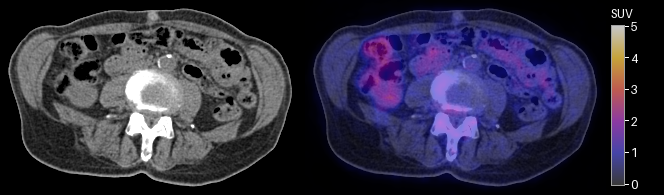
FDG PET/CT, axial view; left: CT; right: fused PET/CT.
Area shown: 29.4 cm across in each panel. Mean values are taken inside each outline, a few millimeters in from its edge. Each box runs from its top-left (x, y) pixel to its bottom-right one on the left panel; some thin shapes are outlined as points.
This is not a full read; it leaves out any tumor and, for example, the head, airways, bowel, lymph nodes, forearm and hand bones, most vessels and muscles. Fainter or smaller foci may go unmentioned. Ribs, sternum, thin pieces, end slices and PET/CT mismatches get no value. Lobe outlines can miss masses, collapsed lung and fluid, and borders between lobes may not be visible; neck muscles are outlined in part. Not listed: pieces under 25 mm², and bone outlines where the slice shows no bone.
The slice passes through the abdomen.
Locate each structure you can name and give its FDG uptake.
| Structure | Location | Uptake |
|---|---|---|
| right kidney | (67, 82) to (97, 105) | mean SUV 1.9 |
| aorta | (158, 54) to (175, 70) | mean SUV 1.1 |
| left paraspinal muscles | (155, 133) to (206, 169) | mean SUV 0.6 |
| right paraspinal muscles | (84, 125) to (137, 164) | mean SUV 0.5 |
| left psoas muscle | (184, 82) to (200, 118) | mean SUV 0.8 |
| right psoas muscle | (101, 76) to (124, 107) | mean SUV 0.8 |
| vertebrae (parts of two levels) | (125, 71) to (147, 98) and (139, 105) to (157, 110) and (125, 113) to (143, 135) and (159, 116) to (174, 138) and (133, 120) to (164, 159) | mean SUV 1.3 |